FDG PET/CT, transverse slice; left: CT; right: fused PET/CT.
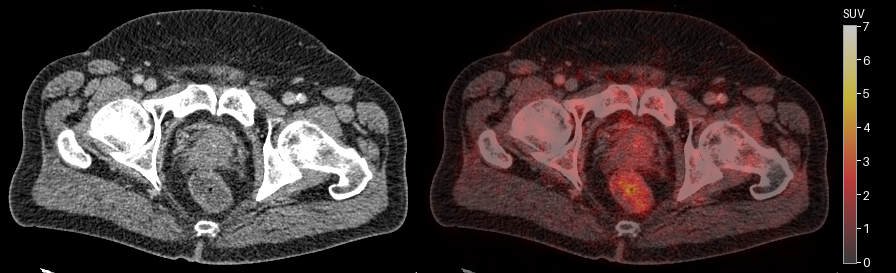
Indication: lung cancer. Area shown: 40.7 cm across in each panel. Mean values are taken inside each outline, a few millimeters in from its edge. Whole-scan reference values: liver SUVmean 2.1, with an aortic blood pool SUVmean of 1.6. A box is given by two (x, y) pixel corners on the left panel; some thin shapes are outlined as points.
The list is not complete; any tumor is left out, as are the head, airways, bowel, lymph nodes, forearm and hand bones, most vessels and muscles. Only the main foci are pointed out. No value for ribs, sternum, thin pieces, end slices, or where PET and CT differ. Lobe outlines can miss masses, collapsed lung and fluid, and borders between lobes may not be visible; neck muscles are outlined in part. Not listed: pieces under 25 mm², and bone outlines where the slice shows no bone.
Pelvis.
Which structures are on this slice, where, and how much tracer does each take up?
[{"structure": "left femoral artery", "location": "(296, 93)-(306, 103)"}, {"structure": "right femoral artery", "location": "(133, 74)-(143, 83)"}, {"structure": "left femoral vein", "location": "(282, 91)-(295, 104)"}, {"structure": "right femoral vein", "location": "(144, 78)-(155, 90)"}, {"structure": "left gluteus maximus", "location": "(224, 191)-(383, 246)", "uptake": "mean SUV 0.6"}, {"structure": "right gluteus maximus", "location": "(41, 164)-(178, 240)", "uptake": "mean SUV 0.5"}, {"structure": "right gluteus medius", "location": "(48, 121)-(55, 133)"}, {"structure": "left iliopsoas muscle", "location": "(307, 105)-(343, 140)", "uptake": "mean SUV 0.9"}, {"structure": "right iliopsoas muscle", "location": "(99, 76)-(131, 93)", "uptake": "mean SUV 0.8"}, {"structure": "left acetabulum and ischium", "location": "(256, 127)-(300, 200)", "uptake": "mean SUV 1.0"}, {"structure": "left pubis", "location": "(218, 88)-(254, 126)", "uptake": "mean SUV 1.4"}, {"structure": "right acetabulum, ischium and pubis", "location": "outline (193, 84) (211, 88) (215, 96) (214, 110) (196, 109) (183, 117) (175, 117) (172, 113) (161, 122) (160, 141) (155, 153) (155, 172) (160, 181) (156, 189) (137, 169) (121, 163) (112, 154) (137, 145) (147, 135) (148, 128) (151, 127) (149, 132) (152, 132) (155, 119) (149, 110) (142, 109) (144, 101) (168, 98)", "uptake": "mean SUV 1.2"}, {"structure": "coccyx or lowest sacrum", "location": "(195, 221)-(217, 234)"}, {"structure": "left femur", "location": "(277, 120)-(371, 199)", "uptake": "mean SUV 0.9"}, {"structure": "right femur", "location": "(83, 99)-(150, 152) and (57, 129)-(89, 167)", "uptake": "mean SUV 0.9"}]